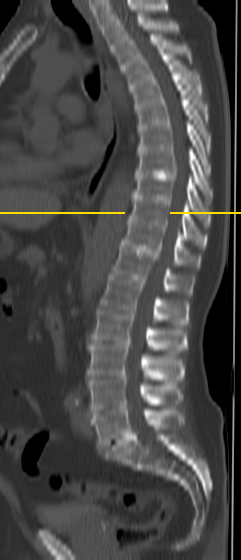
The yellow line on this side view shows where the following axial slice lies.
The slice is at T10.
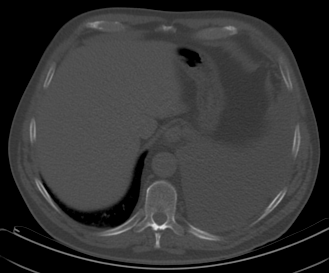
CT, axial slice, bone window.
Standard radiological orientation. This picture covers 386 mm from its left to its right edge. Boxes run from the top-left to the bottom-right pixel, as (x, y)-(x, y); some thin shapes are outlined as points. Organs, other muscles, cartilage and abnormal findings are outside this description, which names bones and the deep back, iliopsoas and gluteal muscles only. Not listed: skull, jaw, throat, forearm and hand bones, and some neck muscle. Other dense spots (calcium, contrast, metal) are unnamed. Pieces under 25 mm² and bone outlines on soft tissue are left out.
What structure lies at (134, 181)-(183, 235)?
T10 vertebra.
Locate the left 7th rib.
At (280, 64)-(291, 89).
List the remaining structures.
Right 7th rib: (44, 67)-(53, 87)
Right 8th rib: (30, 119)-(35, 142)
Right 10th rib: outline (140, 209) (142, 209) (143, 215) (133, 226) (116, 234) (102, 235) (103, 232) (112, 230) (129, 221)
Right deep back muscles: (113, 230)-(153, 246)
Left 9th rib: (253, 190)-(285, 223)
Left 10th rib: outline (177, 214) (194, 228) (216, 236) (218, 239) (207, 239) (189, 232) (185, 224) (176, 220)
Left 8th rib: (292, 126)-(299, 158)
Part of T9: (156, 233)-(159, 246)
Left deep back muscles: (161, 232)-(202, 250)
Right 9th rib: (35, 179)-(57, 210)